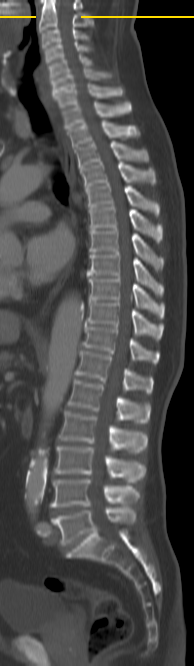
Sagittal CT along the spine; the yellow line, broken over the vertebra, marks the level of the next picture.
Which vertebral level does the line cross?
Level: C2.
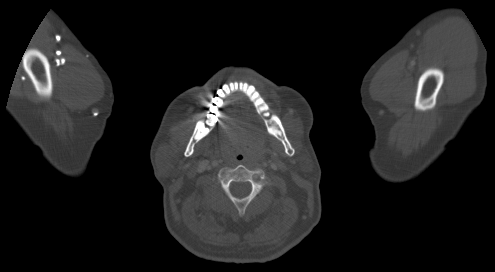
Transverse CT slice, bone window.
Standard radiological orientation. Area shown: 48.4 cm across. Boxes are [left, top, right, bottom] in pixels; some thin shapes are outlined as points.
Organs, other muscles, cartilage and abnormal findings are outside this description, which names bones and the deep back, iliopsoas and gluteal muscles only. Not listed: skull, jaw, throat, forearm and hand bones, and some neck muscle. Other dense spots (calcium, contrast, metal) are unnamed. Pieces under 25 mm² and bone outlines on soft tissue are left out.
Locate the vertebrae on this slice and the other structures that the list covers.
[{"structure": "C2 vertebra", "location": "[218, 165, 265, 216]"}, {"structure": "left humerus", "location": "[414, 66, 444, 112]"}, {"structure": "right humerus", "location": "[22, 47, 53, 99]"}]